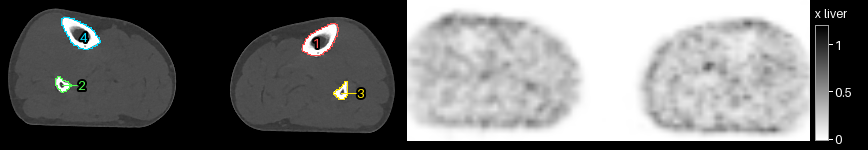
18F-FDG PET/CT, transverse slice (bone window); CT on the left, PET in inverted gray scale on the right.
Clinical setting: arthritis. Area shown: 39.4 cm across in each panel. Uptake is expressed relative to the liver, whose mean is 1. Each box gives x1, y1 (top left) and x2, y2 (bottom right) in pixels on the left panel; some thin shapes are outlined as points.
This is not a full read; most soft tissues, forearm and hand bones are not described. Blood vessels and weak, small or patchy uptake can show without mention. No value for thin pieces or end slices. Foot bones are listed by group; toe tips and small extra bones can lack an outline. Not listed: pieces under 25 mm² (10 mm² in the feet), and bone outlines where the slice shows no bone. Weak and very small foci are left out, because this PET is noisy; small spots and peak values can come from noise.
Lower legs.
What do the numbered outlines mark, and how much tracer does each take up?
1: left tibia, mean uptake 0.2 times the liver's
2: right fibula
3: left fibula
4: right tibia, mean uptake 0.3 times the liver's